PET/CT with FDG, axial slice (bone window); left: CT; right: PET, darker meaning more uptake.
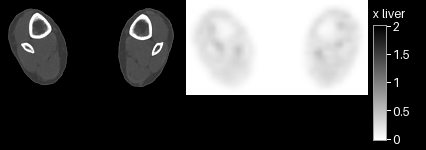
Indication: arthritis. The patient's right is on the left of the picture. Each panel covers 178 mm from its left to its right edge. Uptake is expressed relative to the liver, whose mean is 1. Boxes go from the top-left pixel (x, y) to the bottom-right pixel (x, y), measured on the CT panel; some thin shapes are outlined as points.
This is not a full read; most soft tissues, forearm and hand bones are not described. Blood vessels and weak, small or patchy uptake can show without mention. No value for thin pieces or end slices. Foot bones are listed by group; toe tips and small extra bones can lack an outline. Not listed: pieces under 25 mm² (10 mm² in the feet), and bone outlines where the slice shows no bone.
Lower legs.
Structures:
Left fibula: (153, 41) to (163, 54)
Right fibula: (21, 41) to (34, 53)
Left tibia: (130, 12) to (153, 40); about 0.1 x liver
Right tibia: (28, 12) to (50, 39); about 0.1 x liver